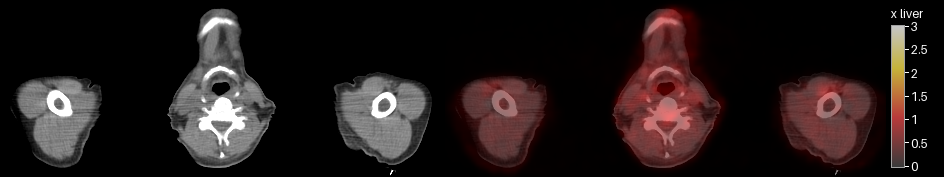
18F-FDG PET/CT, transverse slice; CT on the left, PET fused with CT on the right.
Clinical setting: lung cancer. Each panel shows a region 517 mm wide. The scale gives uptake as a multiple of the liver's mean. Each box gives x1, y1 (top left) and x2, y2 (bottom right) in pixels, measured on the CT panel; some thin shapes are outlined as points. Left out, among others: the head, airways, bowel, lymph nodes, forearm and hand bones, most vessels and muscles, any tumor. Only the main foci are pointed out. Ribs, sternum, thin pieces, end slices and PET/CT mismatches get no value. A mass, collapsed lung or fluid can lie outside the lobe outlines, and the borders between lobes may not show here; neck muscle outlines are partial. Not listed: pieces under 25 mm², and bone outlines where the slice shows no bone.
The slice passes through the middle of the neck.
[{"structure": "left humerus", "location": "x1=372 y1=91 x2=396 y2=117", "uptake": "mean uptake 0.4 times the liver's"}, {"structure": "right humerus", "location": "x1=47 y1=90 x2=70 y2=115", "uptake": "mean uptake 0.4 times the liver's"}, {"structure": "cervical vertebra", "location": "x1=198 y1=101 x2=246 y2=145"}]